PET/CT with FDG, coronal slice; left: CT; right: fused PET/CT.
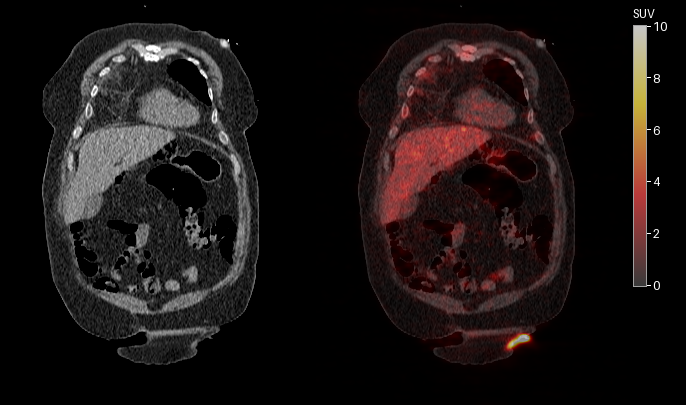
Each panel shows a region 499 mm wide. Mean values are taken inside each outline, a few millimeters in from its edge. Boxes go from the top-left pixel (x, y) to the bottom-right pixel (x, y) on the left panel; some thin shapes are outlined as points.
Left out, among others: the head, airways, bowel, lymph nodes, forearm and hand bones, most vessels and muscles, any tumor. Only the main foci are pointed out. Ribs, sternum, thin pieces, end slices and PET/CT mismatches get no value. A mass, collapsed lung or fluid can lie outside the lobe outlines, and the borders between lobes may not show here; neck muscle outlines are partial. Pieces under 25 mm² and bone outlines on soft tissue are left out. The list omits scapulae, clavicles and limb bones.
The plane lies in the front part of the trunk.
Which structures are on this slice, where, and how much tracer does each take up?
Gallbladder (82, 193) to (102, 218): mean SUV 1.5. Liver, (63, 126) to (174, 222), mean SUV 2.5. Upper lobe of the left lung (169, 60) to (210, 104): mean SUV 0.5. Stomach with its contents, (175, 152) to (220, 181), mean SUV 0.6. The heart muscle is at (173, 101) to (199, 126), mean SUV 1.2. Left ventricle: (188, 114) to (192, 117). Right ventricle (140, 86) to (184, 128): mean SUV 1.3. Sternum at (142, 45) to (161, 61). Right ribs at (99, 67) to (109, 76) and (91, 86) to (96, 96) and (86, 105) to (91, 115) and (74, 127) to (79, 134). Left ribs at (188, 58) to (196, 65) and (200, 69) to (206, 78) and (208, 88) to (211, 100) and (212, 111) to (215, 123) and (218, 131) to (227, 141).
There is also increased uptake at (191, 334) to (213, 348) (peak above the display maximum of SUV 10), outside the named organs.